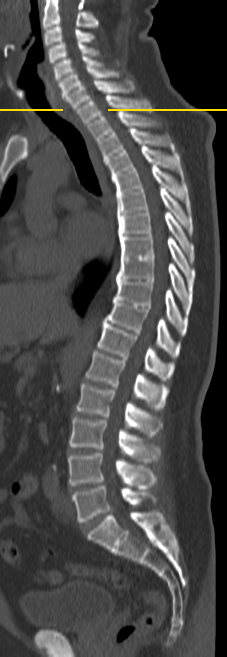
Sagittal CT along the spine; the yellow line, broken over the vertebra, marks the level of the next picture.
The line runs through the body of T1.
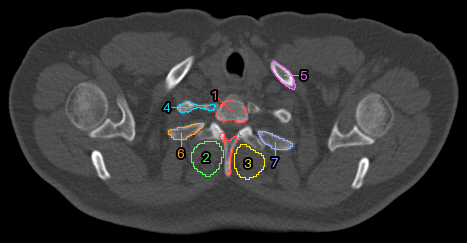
CT, axial slice, bone window.
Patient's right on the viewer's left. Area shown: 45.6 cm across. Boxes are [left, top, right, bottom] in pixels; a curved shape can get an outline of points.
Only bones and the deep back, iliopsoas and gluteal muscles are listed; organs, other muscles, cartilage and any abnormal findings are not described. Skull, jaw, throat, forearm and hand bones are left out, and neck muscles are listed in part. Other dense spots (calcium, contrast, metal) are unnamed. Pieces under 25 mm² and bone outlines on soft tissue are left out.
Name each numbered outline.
1: T1
2: right paraspinal muscles
3: left paraspinal muscles
4: right rib 1
5: left clavicle
6: right rib 2
7: left rib 2
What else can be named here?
Part of T2: [196, 123, 223, 139] and [239, 127, 263, 149]
Left rib 1: [271, 109, 290, 122] and [248, 103, 261, 113]
Right clavicle: [164, 57, 192, 94]
Left humerus: [354, 92, 394, 139]
Right humerus: [65, 82, 108, 133]
Left scapula: [328, 120, 375, 150] and [352, 156, 369, 187]
Right scapula: [86, 96, 134, 140] and [90, 150, 109, 179]